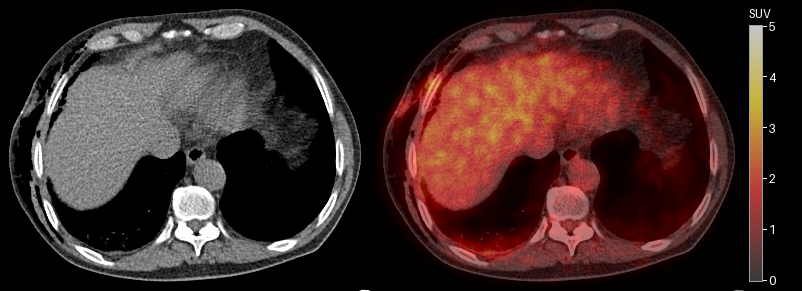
18F-FDG PET/CT, transverse slice; left: CT; right: fused PET/CT.
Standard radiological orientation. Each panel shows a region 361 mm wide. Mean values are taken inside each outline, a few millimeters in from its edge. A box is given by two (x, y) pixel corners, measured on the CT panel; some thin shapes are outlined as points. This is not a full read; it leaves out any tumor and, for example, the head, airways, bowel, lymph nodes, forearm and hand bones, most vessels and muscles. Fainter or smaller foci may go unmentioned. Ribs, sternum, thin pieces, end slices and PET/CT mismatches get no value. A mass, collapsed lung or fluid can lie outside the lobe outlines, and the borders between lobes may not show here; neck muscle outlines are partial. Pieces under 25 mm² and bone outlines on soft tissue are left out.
Level of the lung bases and upper abdomen.
Structures:
- Liver: (44, 55)-(185, 206); SUVmean about 2.1
- Left lower lobe: (218, 101)-(334, 239); SUVmean about 0.5
- Right lower lobe: (52, 152)-(185, 248); SUVmean about 0.5
- Right middle lobe: (81, 55)-(97, 70)
- Left upper lobe: (271, 43)-(322, 102); SUVmean about 0.4
- Myocardium: (203, 75)-(248, 133)
- Right ventricle: (171, 63)-(220, 113); SUVmean about 2.2
- Aorta: (194, 160)-(227, 190); SUVmean about 1.3
- Inferior vena cava: (145, 126)-(179, 159); SUVmean about 1.4
- Left deep back muscles: (203, 241)-(261, 262); SUVmean about 0.9
- Right deep back muscles: (138, 243)-(193, 267); SUVmean about 0.9
- Vertebrae (parts of two levels): outline (189, 186) (202, 187) (210, 197) (199, 193) (181, 196) (177, 204) (179, 209) (177, 216) (174, 208) (174, 192) (178, 187) and (181, 215)-(207, 219) and (175, 223)-(191, 233) and (200, 224)-(216, 233) and outline (217, 231) (217, 236) (214, 239) (202, 243) (197, 254) (193, 243) (178, 239) (175, 236) (175, 234) (190, 234) (197, 237) (203, 234) (213, 234)
- Right ribs: (48, 77)-(65, 113) and (35, 144)-(42, 177) and (44, 201)-(57, 230) and (156, 219)-(173, 242) and (77, 246)-(113, 265)
- Left ribs: (315, 74)-(333, 116) and (335, 143)-(342, 174) and (317, 194)-(334, 225) and (218, 222)-(225, 233) and (268, 240)-(294, 250)